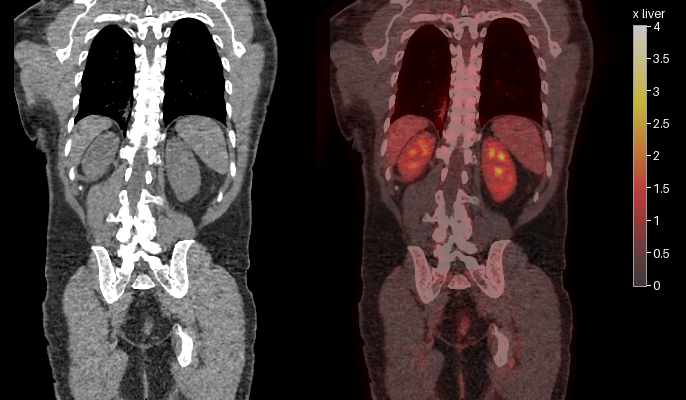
18F-FDG PET/CT, coronal view; left: CT; right: fused PET/CT.
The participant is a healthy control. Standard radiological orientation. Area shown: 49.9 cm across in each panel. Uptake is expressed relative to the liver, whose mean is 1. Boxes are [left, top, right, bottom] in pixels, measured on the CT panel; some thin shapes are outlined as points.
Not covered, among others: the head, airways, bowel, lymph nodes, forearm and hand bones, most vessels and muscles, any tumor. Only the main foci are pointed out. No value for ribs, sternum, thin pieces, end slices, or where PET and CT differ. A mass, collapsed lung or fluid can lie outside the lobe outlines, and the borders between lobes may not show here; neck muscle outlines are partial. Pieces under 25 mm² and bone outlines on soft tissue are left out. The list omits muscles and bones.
The plane lies in the back part of the trunk.
[{"structure": "left kidney", "location": "[166, 138, 199, 201]", "uptake": "mean uptake 1.4 times the liver's"}, {"structure": "right kidney", "location": "[81, 133, 118, 181]", "uptake": "mean uptake 1.4 times the liver's"}, {"structure": "liver", "location": "[71, 116, 111, 167]", "uptake": "mean uptake on this slice 1.0 times the whole liver's mean"}, {"structure": "left lower lobe", "location": "[163, 23, 225, 125]", "uptake": "mean uptake 0.3 times the liver's"}, {"structure": "right lower lobe", "location": "[74, 32, 134, 137]", "uptake": "mean uptake 0.3 times the liver's"}, {"structure": "left upper lobe", "location": "outline 182,19 193,19 201,22 207,29 214,46 194,33 186,25 177,22"}, {"structure": "right upper lobe", "location": "[88, 25, 121, 56]"}, {"structure": "spleen", "location": "[175, 116, 228, 175]", "uptake": "mean uptake 0.8 times the liver's"}]
Increased uptake in or close to the left kidney lies at [173, 149, 177, 156], [179, 168, 185, 173] and [182, 152, 188, 159]; brightest of these: peak uptake 2.7 times the liver's mean. Increased uptake in or close to the right kidney lies at [95, 149, 98, 151]; peak uptake 2.2 times the liver's mean.